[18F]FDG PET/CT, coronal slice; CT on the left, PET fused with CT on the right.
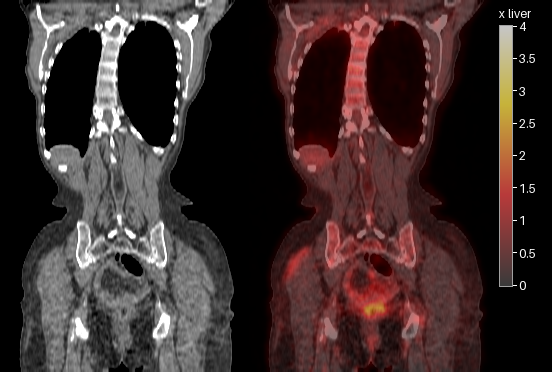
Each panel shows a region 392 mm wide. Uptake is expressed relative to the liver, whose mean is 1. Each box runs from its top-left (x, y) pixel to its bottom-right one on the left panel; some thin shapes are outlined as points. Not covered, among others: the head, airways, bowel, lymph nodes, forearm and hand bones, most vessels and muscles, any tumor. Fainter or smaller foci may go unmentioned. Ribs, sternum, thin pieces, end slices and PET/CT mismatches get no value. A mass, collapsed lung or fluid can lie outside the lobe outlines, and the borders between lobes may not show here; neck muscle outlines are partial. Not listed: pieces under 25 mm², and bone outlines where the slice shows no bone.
The plane lies in the back part of the trunk.
On this slice:
- Liver: (52, 144) to (78, 165); mean uptake on this slice 0.9 times the whole liver's mean
- Left lower lobe: (119, 44) to (175, 146); mean uptake 0.2 times the liver's
- Right lower lobe: (44, 34) to (100, 155); mean uptake 0.3 times the liver's
- Left upper lobe: (126, 22) to (175, 74); mean uptake 0.2 times the liver's
- Right upper lobe: (62, 28) to (95, 49)
- Left deep back muscles: (116, 134) to (158, 230) and (120, 3) to (136, 21); mean uptake 0.4 times the liver's
- Right deep back muscles: (71, 138) to (115, 230) and (99, 6) to (114, 21); mean uptake 0.5 times the liver's
- Left gluteus maximus: (171, 241) to (213, 371); mean uptake 0.3 times the liver's
- Right gluteus maximus: (36, 247) to (72, 368); mean uptake 0.5 times the liver's
- Left gluteus medius: (166, 231) to (175, 255)
- Right gluteus medius: (66, 228) to (76, 255)
- Left ilium: (151, 222) to (166, 268); mean uptake 0.9 times the liver's
- Left ischium: (153, 313) to (169, 340); mean uptake 0.4 times the liver's
- Left hip bone: (157, 300) to (160, 308)
- Right ilium: (76, 222) to (90, 268); mean uptake 1.0 times the liver's
- Right ischium: (72, 319) to (87, 340)
- Sacrum: (89, 238) to (151, 262) and (124, 228) to (134, 237) and (108, 231) to (115, 237); mean uptake 0.7 times the liver's
- Left scapula: outline (192, 16) (196, 16) (196, 24) (191, 31) (191, 74) (187, 81) (186, 96) (183, 96) (191, 62) (191, 44) (186, 31) (181, 30) (176, 22) (182, 22) (183, 25) and (196, 0) to (210, 8); mean uptake 0.6 times the liver's
- Right scapula: outline (37, 6) (39, 6) (39, 12) (45, 25) (59, 25) (60, 22) (64, 22) (62, 27) (56, 27) (55, 30) (51, 30) (47, 38) (46, 49) (41, 59) (42, 77) (39, 77) (39, 66) (47, 34) (37, 18)
- Vertebrae (parts of 12 levels): (116, 3) to (118, 12) and (132, 13) to (136, 18) and (110, 16) to (126, 24) and (105, 22) to (112, 30) and (107, 25) to (126, 40) and (102, 41) to (119, 52) and (99, 53) to (116, 68) and (97, 66) to (115, 77) and (96, 78) to (115, 93) and (95, 94) to (116, 108) and (112, 106) to (120, 130) and (97, 109) to (102, 118) and (98, 122) to (104, 127) and (103, 128) to (107, 130) and (119, 128) to (126, 130) and (95, 131) to (101, 137) and (110, 138) to (113, 146) and (110, 153) to (115, 162) and (117, 216) to (120, 224); mean uptake 1.2 times the liver's
- Right ribs: (95, 22) to (102, 30) and (56, 44) to (60, 52) and (49, 59) to (52, 68) and (45, 72) to (49, 80) and (42, 88) to (45, 93) and (42, 103) to (44, 115) and (93, 109) to (96, 115) and (41, 128) to (44, 137) and (90, 128) to (94, 137) and (45, 150) to (49, 158) and (59, 166) to (65, 171)
- Left ribs: outline (143, 16) (155, 16) (156, 19) (161, 19) (162, 22) (166, 22) (166, 24) (169, 25) (169, 27) (165, 27) (164, 24) (159, 24) (158, 21) (148, 21) (148, 19) (143, 18) and (128, 25) to (133, 30) and (122, 38) to (124, 43) and (175, 41) to (179, 49) and (177, 53) to (180, 58) and (176, 63) to (180, 71) and (176, 81) to (179, 90) and (175, 97) to (177, 108) and (117, 106) to (123, 115) and (173, 116) to (177, 124) and (131, 128) to (141, 140) and (171, 134) to (175, 143) and (154, 147) to (162, 155)
Further areas of uptake in the abdomen or pelvis: (116, 303) to (134, 315); peak uptake 2.4 times the liver's mean.